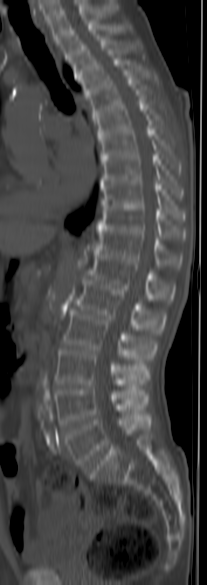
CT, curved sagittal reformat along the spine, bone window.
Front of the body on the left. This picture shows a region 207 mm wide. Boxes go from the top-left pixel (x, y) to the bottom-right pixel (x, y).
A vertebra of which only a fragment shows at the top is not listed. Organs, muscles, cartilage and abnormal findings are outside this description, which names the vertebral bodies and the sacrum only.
Vertebral levels from the top down:
- C7: (43, 0) to (61, 16) (only partly shown)
- T1: (50, 15) to (70, 35)
- T2: (61, 35) to (82, 55)
- T3: (71, 50) to (93, 71)
- T4: (81, 68) to (109, 91)
- T5: (90, 85) to (119, 110)
- T6: (97, 109) to (130, 130)
- T7: (101, 130) to (137, 154)
- T8: (103, 155) to (141, 174)
- T9: (104, 184) to (143, 204)
- T10: (104, 205) to (143, 229)
- T11: (101, 235) to (142, 259)
- T12: (94, 260) to (133, 285)
- L1: (80, 285) to (123, 314)
- L2: (65, 315) to (108, 349)
- L3: (57, 355) to (95, 379)
- L4: (55, 390) to (96, 419)
- L5: (65, 423) to (107, 461)
- Sacrum and coccyx: (90, 435) to (185, 569)